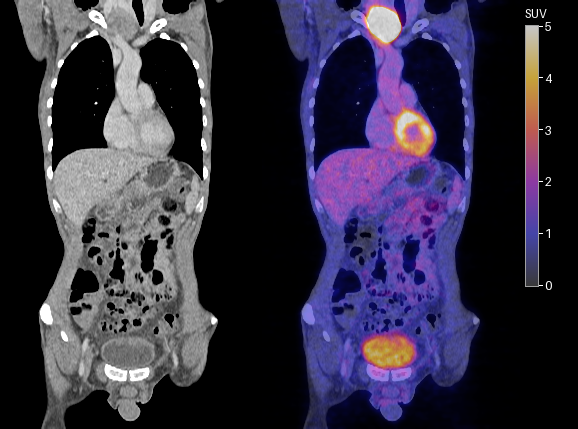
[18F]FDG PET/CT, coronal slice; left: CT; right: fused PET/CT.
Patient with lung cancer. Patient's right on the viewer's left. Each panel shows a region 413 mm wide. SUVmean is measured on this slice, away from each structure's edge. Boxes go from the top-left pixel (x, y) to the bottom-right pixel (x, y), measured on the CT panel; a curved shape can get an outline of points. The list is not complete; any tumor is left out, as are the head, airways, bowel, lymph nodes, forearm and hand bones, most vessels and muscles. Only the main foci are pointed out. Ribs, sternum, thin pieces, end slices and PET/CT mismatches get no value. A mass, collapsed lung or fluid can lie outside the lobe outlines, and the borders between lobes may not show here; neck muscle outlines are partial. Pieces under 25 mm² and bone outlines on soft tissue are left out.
The plane lies in the front part of the trunk.
| Structure | Location | Uptake |
|---|---|---|
| urinary bladder | (103, 341) to (151, 368) | peak SUV 4.7 in this picture |
| liver | (54, 148) to (153, 224) | SUVmean about 1.8 |
| left lower lobe | (170, 127) to (202, 177) | SUVmean about 0.2 |
| right lower lobe | (52, 126) to (106, 168) | SUVmean about 0.2 |
| right middle lobe | (52, 97) to (110, 140) | SUVmean about 0.3 |
| left upper lobe | (141, 39) to (201, 132) | SUVmean about 0.3 |
| right upper lobe | (53, 36) to (113, 100) | SUVmean about 0.3 |
| pancreas | (124, 193) to (131, 199) | - |
| spleen | (186, 176) to (198, 205) | SUVmean about 1.6 |
| stomach | outline (154, 159) (171, 159) (178, 165) (178, 173) (166, 188) (149, 192) (148, 194) (129, 192) (120, 199) (119, 207) (115, 213) (107, 218) (100, 218) (97, 214) (100, 204) (113, 195) (120, 195) (125, 185) (132, 184) (139, 170) | SUVmean about 1.1 |
| left thyroid lobe | (143, 0) to (152, 27) | SUVmean about 1.3 |
| right thyroid lobe | outline (118, 0) (123, 0) (127, 6) (131, 7) (136, 19) (136, 25) (132, 20) (130, 13) (127, 12) (126, 9) (122, 6) (118, 6) | - |
| myocardium | (134, 109) to (175, 154) | SUVmean about 4.1 |
| right atrium | (102, 99) to (128, 143) | SUVmean about 1.5 |
| left ventricle | (143, 118) to (169, 151) and (135, 112) to (141, 119) | SUVmean about 3.2 |
| right ventricle | (116, 120) to (140, 151) | SUVmean about 1.9 |
| aorta | (116, 54) to (141, 113) | SUVmean about 1.7 |
| left external iliac or femoral artery | (172, 350) to (176, 368) | - |
| right femoral artery | (78, 360) to (83, 376) | - |
| right external iliac or femoral artery | (82, 337) to (87, 353) | - |
| right external iliac or femoral vein | (84, 345) to (92, 376) | - |
| portal and splenic vein | (101, 172) to (107, 177) | - |
| main pulmonary artery | (137, 82) to (153, 108) | SUVmean about 1.7 |
| left iliopsoas | (181, 328) to (203, 366) | SUVmean about 0.7 |
| right iliopsoas | (52, 320) to (80, 374) | SUVmean about 0.8 |
| left pubic bone | (129, 367) to (148, 381) | SUVmean about 1.6 |
| left ilium | (212, 317) to (216, 323) | - |
| right pubic bone | (104, 363) to (125, 381) | SUVmean about 1.7 |
| right ilium | (40, 303) to (52, 323) | SUVmean about 1.0 |
| right hip bone | (60, 332) to (65, 340) | - |
| left clavicle | (150, 19) to (165, 33) | SUVmean about 0.8 |
| right clavicle | (89, 11) to (105, 27) | SUVmean about 0.8 |
| right ribs | (85, 30) to (97, 36) and (71, 43) to (76, 50) and (57, 60) to (62, 66) and (51, 79) to (56, 87) and (47, 97) to (52, 106) and (47, 116) to (51, 125) and (48, 137) to (52, 149) and (46, 165) to (51, 177) and (53, 199) to (58, 211) | - |
| left ribs | (160, 34) to (168, 38) and (181, 43) to (186, 50) and (193, 60) to (197, 68) and (198, 79) to (203, 87) and (200, 97) to (204, 106) and (202, 116) to (206, 125) and (201, 139) to (205, 149) and (203, 167) to (207, 177) and (196, 197) to (202, 211) | - |
On PET there is increased uptake at (104, 345) to (127, 357) and (112, 352) to (145, 364), in or next to the urinary bladder (highest among them: peak SUV 4.7 in this picture).
Increased uptake in the chest, near the midline, next to the right clavicle and the right thyroid lobe covers (102, 4) to (138, 44) (peak over SUV 5, where the scale ends).